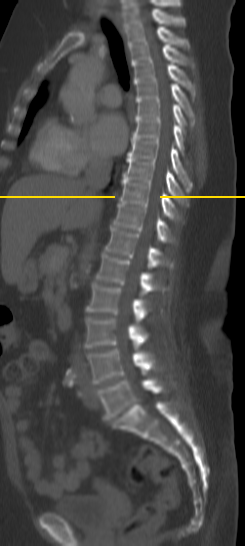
The yellow line on this side view shows where the following axial slice lies.
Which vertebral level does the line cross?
The slice is at T10.
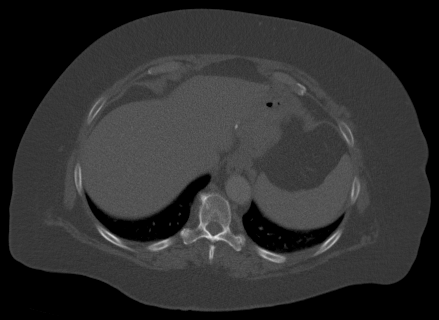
Transverse CT slice, bone window.
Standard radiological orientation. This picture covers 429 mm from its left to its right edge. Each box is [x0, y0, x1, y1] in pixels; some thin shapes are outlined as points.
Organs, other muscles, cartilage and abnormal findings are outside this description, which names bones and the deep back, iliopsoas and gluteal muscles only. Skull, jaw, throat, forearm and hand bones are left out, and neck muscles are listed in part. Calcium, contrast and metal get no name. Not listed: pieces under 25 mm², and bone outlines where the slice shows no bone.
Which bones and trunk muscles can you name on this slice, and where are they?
Labeled structures:
- Part of T9: [209, 244, 214, 258]
- T10 vertebra: [183, 193, 240, 251]
- Left 7th rib: [340, 122, 353, 146]
- Left 8th rib: [351, 178, 359, 203]
- Left 9th rib: [314, 230, 340, 255]
- Left 10th rib: [255, 247, 285, 262]
- Right 7th rib: [87, 98, 103, 123]
- Right 8th rib: [75, 164, 82, 194]
- Right 9th rib: [97, 226, 134, 251]
- Right 10th rib: [148, 238, 173, 249] and [180, 229, 189, 237]
- Left deep back muscles: [215, 244, 257, 274]
- Right deep back muscles: [158, 243, 207, 266]